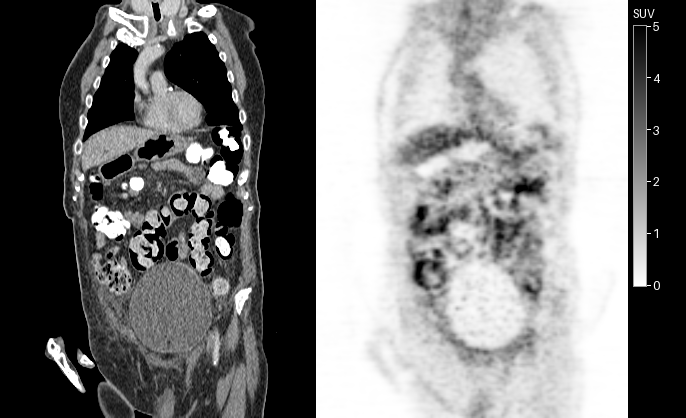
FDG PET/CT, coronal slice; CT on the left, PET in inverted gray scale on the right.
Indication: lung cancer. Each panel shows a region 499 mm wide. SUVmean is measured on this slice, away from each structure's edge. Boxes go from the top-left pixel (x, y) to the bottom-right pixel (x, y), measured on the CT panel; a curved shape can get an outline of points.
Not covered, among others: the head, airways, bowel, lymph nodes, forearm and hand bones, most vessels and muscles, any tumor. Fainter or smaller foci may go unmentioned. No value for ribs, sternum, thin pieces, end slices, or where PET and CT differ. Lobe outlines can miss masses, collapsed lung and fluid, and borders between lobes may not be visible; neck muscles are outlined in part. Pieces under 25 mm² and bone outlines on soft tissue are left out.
The plane lies in the front part of the trunk.
The liver is at (82, 127) to (156, 170), SUVmean about 2.9. Right middle lobe, (84, 92) to (133, 138), SUVmean about 0.4. The left upper lobe is at (164, 32) to (239, 126), SUVmean about 0.5. Right upper lobe (97, 45) to (137, 95): SUVmean about 0.5. Stomach, outline (157, 133) (178, 135) (187, 143) (180, 151) (176, 151) (164, 158) (136, 160) (129, 170) (112, 179) (103, 179) (101, 177) (98, 171) (101, 163) (122, 154) (132, 154) (136, 146) (139, 146), SUVmean about 1.0. The left thyroid lobe is at (160, 0) to (178, 16), SUVmean about 1.9. Right thyroid lobe, (140, 0) to (152, 18), SUVmean about 2.5. The myocardium is at (163, 90) to (203, 130), SUVmean about 1.3. Right atrium at (133, 96) to (139, 102). Left ventricle, (173, 96) to (196, 126), SUVmean about 1.6. The right ventricle is at (141, 88) to (178, 132), SUVmean about 1.9. Aorta, (133, 47) to (162, 91), SUVmean about 2.2. The left external iliac or femoral artery is at (213, 332) to (218, 363). The left iliac artery is at (196, 279) to (201, 293). Left iliac vein: (190, 296) to (199, 305). Left external iliac or femoral vein: (208, 334) to (212, 346). Pulmonary artery (149, 71) to (166, 87): SUVmean about 2.5. Left iliopsoas, (228, 311) to (235, 348), SUVmean about 0.9. Left ilium, (235, 289) to (248, 314), SUVmean about 1.3. Left clavicle, (199, 6) to (215, 16) and (168, 21) to (174, 35), SUVmean about 1.5. Right clavicle, (109, 7) to (146, 38), SUVmean about 1.6. The right ribs are at (117, 30) to (129, 38) and (112, 41) to (116, 50) and (103, 56) to (109, 66) and (94, 77) to (99, 87) and (86, 96) to (92, 108) and (80, 116) to (87, 128) and (75, 141) to (81, 153) and (80, 174) to (82, 179). Left ribs at (188, 22) to (201, 33) and (208, 36) to (215, 44) and (218, 52) to (224, 61) and (227, 71) to (232, 81) and (232, 90) to (236, 102) and (239, 111) to (245, 123) and (243, 135) to (248, 149) and (240, 171) to (246, 183).
There is also increased uptake at (198, 178) to (221, 192), (99, 261) to (108, 284), (101, 206) to (108, 222), (122, 217) to (131, 231), (180, 219) to (185, 228) and (180, 232) to (187, 239) (brightest of these: peak over SUV 5, where the scale ends), outside the named organs.